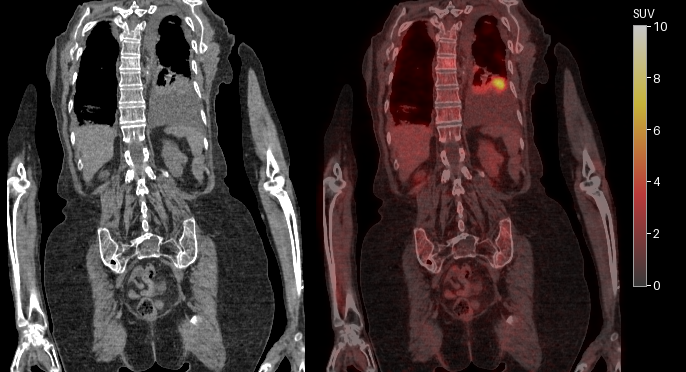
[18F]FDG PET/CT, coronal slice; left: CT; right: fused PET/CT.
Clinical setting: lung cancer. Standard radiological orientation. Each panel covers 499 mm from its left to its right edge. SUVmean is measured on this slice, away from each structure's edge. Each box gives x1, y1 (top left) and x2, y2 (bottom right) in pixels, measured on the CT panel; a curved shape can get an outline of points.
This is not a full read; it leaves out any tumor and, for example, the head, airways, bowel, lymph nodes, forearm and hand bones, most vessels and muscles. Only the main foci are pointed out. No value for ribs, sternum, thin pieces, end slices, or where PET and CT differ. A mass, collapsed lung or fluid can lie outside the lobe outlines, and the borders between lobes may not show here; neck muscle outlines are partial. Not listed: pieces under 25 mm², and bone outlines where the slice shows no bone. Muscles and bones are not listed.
The plane lies in the back part of the trunk.
Left kidney, x1=161 y1=140 x2=187 y2=176, SUVmean 1.9. Right kidney at x1=100 y1=170 x2=109 y2=177. Liver, x1=76 y1=124 x2=113 y2=182, SUVmean 1.9. The left lower lobe is at x1=156 y1=20 x2=188 y2=72 and x1=166 y1=16 x2=178 y2=21. Right lower lobe x1=75 y1=21 x2=117 y2=121: SUVmean 0.8. Spleen, outline 169,126 189,127 201,133 201,154 203,155 203,178 201,182 197,180 192,171 194,156 188,140 184,135 177,137 172,133 165,132 164,129, SUVmean 1.4. The aorta is at x1=146 y1=59 x2=151 y2=82.
A focus of increased uptake lies in the chest, left of the midline, at x1=157 y1=76 x2=190 y2=92; peak SUV 7.6 in this picture.